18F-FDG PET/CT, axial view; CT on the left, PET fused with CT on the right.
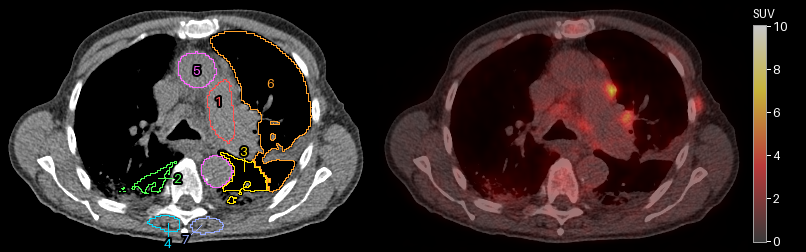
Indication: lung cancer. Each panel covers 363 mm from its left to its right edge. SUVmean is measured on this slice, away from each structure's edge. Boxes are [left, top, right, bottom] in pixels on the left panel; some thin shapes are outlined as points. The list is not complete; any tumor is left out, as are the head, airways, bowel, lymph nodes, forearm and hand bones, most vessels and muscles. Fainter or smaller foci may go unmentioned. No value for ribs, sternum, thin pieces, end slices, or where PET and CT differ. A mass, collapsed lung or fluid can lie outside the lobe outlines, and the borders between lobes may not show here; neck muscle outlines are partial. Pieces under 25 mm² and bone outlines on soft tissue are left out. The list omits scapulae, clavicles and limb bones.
The slice passes through the chest.
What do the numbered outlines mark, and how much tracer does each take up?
1: pulmonary artery, SUVmean 1.4
2: right lower lobe
3: left lower lobe
4: right deep back muscles, SUVmean 0.7
5: aorta, SUVmean 1.3
6: left upper lobe, SUVmean 0.6
7: left deep back muscles, SUVmean 0.8
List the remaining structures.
Right upper lobe: [75, 36, 180, 194]; SUVmean 0.6
Sternum: [183, 20, 217, 37]
Vertebrae (parts of two levels): outline 184,159 193,162 202,192 199,201 184,192 173,204 183,212 203,208 205,214 192,217 186,223 169,212 150,215 147,212 150,207 165,207 174,201 172,178 175,167 and [181, 228, 186, 234]; SUVmean 2.2
Right ribs: [132, 35, 145, 43] and [70, 82, 80, 110] and [69, 127, 76, 154] and [78, 168, 89, 189] and [100, 199, 125, 212]
Left ribs: [294, 55, 306, 75] and [312, 99, 319, 121] and [300, 145, 311, 169] and [267, 181, 294, 207]
A focus of increased uptake lies in the chest, left of the midline, next to the left upper lobe and the pulmonary artery, at [230, 83, 243, 101]; peak SUV 7.4 in this picture. A focus of increased uptake lies in the chest, left of the midline, next to the left upper lobe, at [241, 109, 258, 131]; peak SUV 5.1 in this picture. A focus of increased uptake lies in the chest, left of the midline, next to a left rib, at [318, 98, 324, 109]; peak SUV 3.5 in this picture. A focus of increased uptake lies in the chest, near the midline, at [174, 101, 193, 116]; peak SUV 3.4 in this picture.